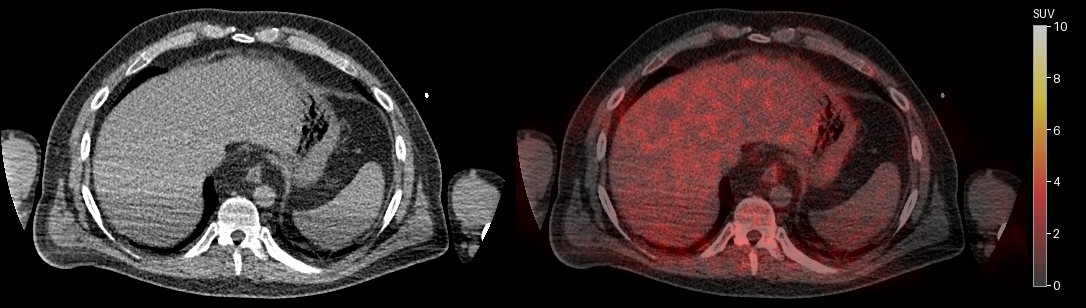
PET/CT with FDG, axial slice; CT on the left, PET fused with CT on the right.
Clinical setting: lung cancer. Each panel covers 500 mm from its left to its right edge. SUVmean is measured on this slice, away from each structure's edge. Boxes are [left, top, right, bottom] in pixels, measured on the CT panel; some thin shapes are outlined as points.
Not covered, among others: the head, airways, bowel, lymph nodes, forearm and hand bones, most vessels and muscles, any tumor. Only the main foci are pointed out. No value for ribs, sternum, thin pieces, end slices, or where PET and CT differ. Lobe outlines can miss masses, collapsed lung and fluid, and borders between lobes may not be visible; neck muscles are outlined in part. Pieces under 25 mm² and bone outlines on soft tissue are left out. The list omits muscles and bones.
Lower chest and upper abdomen.
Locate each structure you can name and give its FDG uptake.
[{"structure": "liver", "location": "[94, 55, 294, 243]", "uptake": "mean SUV 2.0"}, {"structure": "lower lobe of the left lung", "location": "[334, 248, 351, 255]"}, {"structure": "lower lobe of the right lung", "location": "outline 209,179 213,182 217,196 213,211 196,237 179,249 171,251 171,248 187,241 203,221 208,203 204,185"}, {"structure": "middle lobe of the right lung", "location": "[121, 67, 159, 95]"}, {"structure": "spleen", "location": "[292, 161, 384, 247]", "uptake": "mean SUV 1.1"}, {"structure": "stomach with its contents", "location": "[278, 78, 339, 186]", "uptake": "mean SUV 1.6"}, {"structure": "aorta", "location": "[252, 185, 274, 206]", "uptake": "mean SUV 0.9"}, {"structure": "IVC", "location": "[206, 144, 225, 169]", "uptake": "mean SUV 1.9"}]